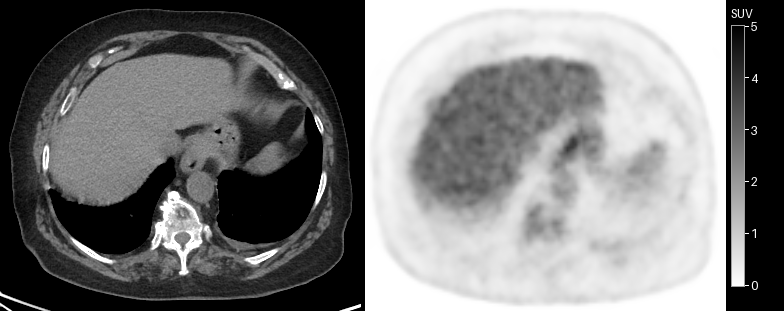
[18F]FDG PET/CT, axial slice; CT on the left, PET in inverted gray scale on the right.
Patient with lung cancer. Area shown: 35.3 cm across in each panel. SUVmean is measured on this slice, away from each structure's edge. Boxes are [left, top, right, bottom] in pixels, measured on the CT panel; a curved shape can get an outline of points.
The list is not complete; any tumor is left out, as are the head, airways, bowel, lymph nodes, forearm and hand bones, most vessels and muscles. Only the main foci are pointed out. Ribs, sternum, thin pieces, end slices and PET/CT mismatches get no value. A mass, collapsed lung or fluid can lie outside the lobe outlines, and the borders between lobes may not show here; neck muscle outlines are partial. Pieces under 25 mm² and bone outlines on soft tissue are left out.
Level of the lung bases and upper abdomen.
Structures:
Liver: [51, 53, 235, 203]; SUVmean 2.8
Left lower lobe: [217, 110, 321, 246]; SUVmean 0.8, well below the liver
Right lower lobe: [51, 162, 172, 252]; SUVmean 0.9, well below the liver
Spleen: [245, 142, 283, 172]
Stomach: [203, 115, 238, 155]; SUVmean 2.6, similar to the liver
Aorta: [187, 172, 213, 201]; SUVmean 1.8, below the liver
Inferior vena cava: [159, 136, 179, 157]; SUVmean 2.1, below the liver
Left deep back muscles: [189, 250, 235, 274]; SUVmean 0.7
Right deep back muscles: [123, 252, 178, 278]; SUVmean 0.7
Vertebrae (parts of two levels): [161, 192, 201, 246] and [170, 245, 197, 274]; SUVmean 1.9
Right ribs: [61, 93, 72, 114] and [42, 146, 47, 172] and [151, 225, 162, 248] and [73, 241, 114, 263]
Left ribs: [315, 117, 323, 133] and [315, 173, 325, 205] and [203, 226, 209, 237] and [245, 251, 274, 263]